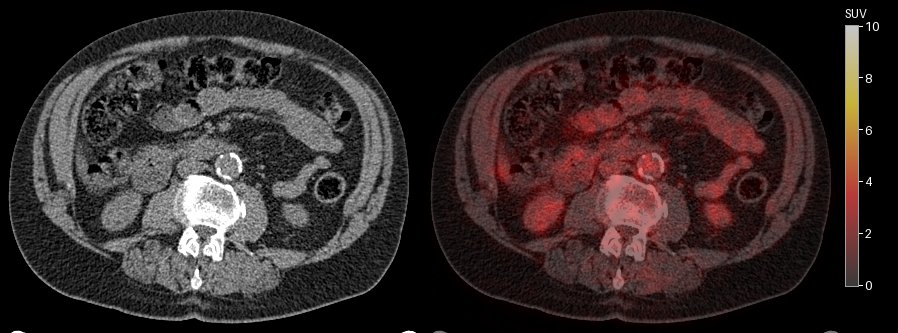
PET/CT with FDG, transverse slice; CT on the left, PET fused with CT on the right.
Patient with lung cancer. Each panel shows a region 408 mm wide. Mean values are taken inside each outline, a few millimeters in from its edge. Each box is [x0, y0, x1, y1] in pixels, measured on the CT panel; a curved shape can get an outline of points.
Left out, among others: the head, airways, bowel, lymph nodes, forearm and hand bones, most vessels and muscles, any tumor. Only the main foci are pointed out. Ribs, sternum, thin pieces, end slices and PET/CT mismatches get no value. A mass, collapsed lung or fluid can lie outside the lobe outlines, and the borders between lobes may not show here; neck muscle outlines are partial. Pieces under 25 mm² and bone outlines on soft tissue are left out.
Abdomen.
Left kidney, [283, 204, 307, 225], mean SUV 2.6. The right kidney is at [101, 192, 140, 229], mean SUV 2.5. Aorta, [215, 154, 240, 177], mean SUV 2.8. The IVC is at [177, 158, 205, 174], mean SUV 2.3. Left paraspinal muscles [206, 252, 273, 294]: mean SUV 1.0. Right paraspinal muscles [126, 244, 188, 288]: mean SUV 0.7. Left psoas muscle [235, 186, 265, 240]: mean SUV 0.9. Right psoas muscle, [143, 189, 171, 229], mean SUV 0.9. The vertebrae (parts of two levels) are at [183, 177, 238, 259] and [178, 226, 196, 253] and [186, 240, 197, 256] and [203, 243, 214, 257] and [192, 269, 200, 288], mean SUV 1.9.